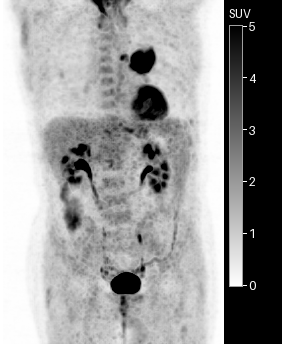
FDG PET maximum intensity projection (MIP), seen from the front, from the shoulders to the upper thighs; darker means more uptake.
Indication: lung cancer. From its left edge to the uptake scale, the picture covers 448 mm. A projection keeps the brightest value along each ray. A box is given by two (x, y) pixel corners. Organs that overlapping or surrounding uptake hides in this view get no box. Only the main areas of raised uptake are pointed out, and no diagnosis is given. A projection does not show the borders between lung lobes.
| Structure | Location | Uptake |
|---|---|---|
| heart | (96, 76)-(170, 123) | peak over SUV 5, where the scale ends |
| liver | (40, 115)-(144, 192) | projected value about SUV 2.3 |
| spleen | (141, 115)-(190, 153) | projected value about SUV 2.2 |
| left kidney | (136, 134)-(173, 198) | peak over SUV 5, where the scale ends |
| right kidney | (54, 136)-(95, 191) | peak over SUV 5, where the scale ends |
| urinary bladder | (108, 269)-(142, 300) | peak over SUV 5, where the scale ends |
An area of increased uptake lies in the chest, left of the midline, covering (118, 46)-(155, 75); peak over SUV 5, where the scale ends. Increased uptake in the lower neck covers (90, 0)-(127, 29) (peak over SUV 5, where the scale ends). There is a focus of increased uptake in the chest, left of the midline (peak SUV 2.8 in this picture), at (118, 70)-(124, 81).
Further increased uptake at (66, 212)-(79, 228), (120, 295)-(125, 305), (137, 233)-(142, 242) and (140, 265)-(145, 272) (highest among them: peak over SUV 5, where the scale ends) lies outside the named organs, though on this projection it may overlap them.